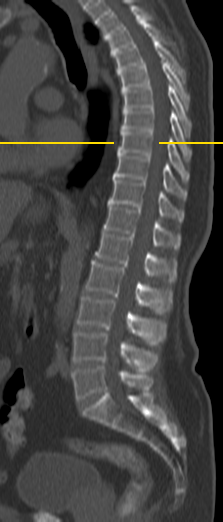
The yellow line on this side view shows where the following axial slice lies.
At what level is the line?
The line crosses the T9 vertebral body.
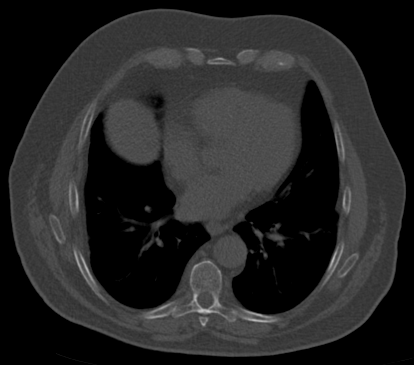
Transverse CT slice, bone window.
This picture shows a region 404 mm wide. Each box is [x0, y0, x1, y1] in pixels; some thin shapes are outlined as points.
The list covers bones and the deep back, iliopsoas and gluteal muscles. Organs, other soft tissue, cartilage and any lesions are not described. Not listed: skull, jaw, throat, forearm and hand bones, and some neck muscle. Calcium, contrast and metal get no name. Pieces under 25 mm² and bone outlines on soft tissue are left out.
Part of T8: [199, 316, 207, 324]. T9 vertebra at outline 203,261 215,264 221,273 218,301 233,312 235,320 229,321 218,312 191,311 178,317 172,315 194,297 189,278 192,267. Left 6th rib at [334, 122, 344, 161]. Left 7th rib: [343, 187, 350, 214]. Left 8th rib at [320, 242, 342, 288]. Left 9th rib at [232, 308, 278, 321]. Right 6th rib: [79, 104, 94, 149]. Right 7th rib at [69, 184, 78, 217]. The right 8th rib is at outline 74,250 79,252 84,259 85,266 98,287 99,294 107,303 95,294 89,286 85,276 80,271. The right 9th rib is at [143, 303, 177, 318]. The sternum is at [207, 57, 231, 64]. The left scapula is at [339, 254, 357, 276]. Right scapula at [50, 216, 64, 242]. Left deep back muscles at [209, 316, 255, 334]. Right deep back muscles: [152, 315, 198, 334].